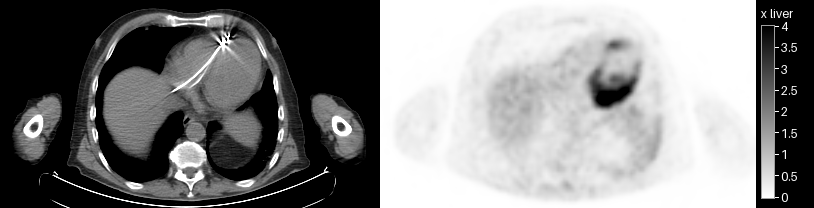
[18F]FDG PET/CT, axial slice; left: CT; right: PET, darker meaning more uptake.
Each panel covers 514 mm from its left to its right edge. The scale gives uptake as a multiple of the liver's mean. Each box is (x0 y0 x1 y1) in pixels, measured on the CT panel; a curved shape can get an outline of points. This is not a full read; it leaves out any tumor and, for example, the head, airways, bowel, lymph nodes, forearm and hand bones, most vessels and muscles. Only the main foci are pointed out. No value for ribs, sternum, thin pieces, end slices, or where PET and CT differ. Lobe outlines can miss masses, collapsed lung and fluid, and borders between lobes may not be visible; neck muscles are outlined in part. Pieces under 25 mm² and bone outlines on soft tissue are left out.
Lower chest and upper abdomen.
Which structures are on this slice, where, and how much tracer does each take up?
[{"structure": "liver", "location": "(103 67 167 149)", "uptake": "here 1.1 times the whole liver's mean"}, {"structure": "left lower lobe", "location": "outline 262,89 273,90 276,100 277,133 272,154 265,161 264,167 251,177 231,179 223,176 212,167 206,148 210,160 223,169 237,169 252,160 263,139 262,121 251,106 239,109 and (207 122 220 146)", "uptake": "mean uptake 0.7 times the liver's away from the focus"}, {"structure": "right lower lobe", "location": "outline 104,86 101,93 100,114 105,131 112,143 128,156 146,157 169,118 178,111 182,113 182,132 168,150 168,167 160,176 146,181 132,181 121,176 109,165 101,148 95,119 97,88", "uptake": "mean uptake 0.4 times the liver's"}, {"structure": "right middle lobe", "location": "(98 26 191 87)", "uptake": "mean uptake 0.2 times the liver's"}, {"structure": "left upper lobe", "location": "(262 71 273 89)"}, {"structure": "spleen", "location": "(227 114 259 145)"}, {"structure": "myocardium", "location": "outline 240,40 250,42 259,53 258,79 252,91 240,102 228,108 216,108 202,94 199,82 218,53 229,44", "uptake": "mean uptake 2.4 times the liver's"}, {"structure": "right atrium", "location": "(167 63 189 90)"}, {"structure": "left ventricle", "location": "(208 46 253 99)", "uptake": "mean uptake 1.7 times the liver's"}, {"structure": "right ventricle", "location": "(175 34 234 82)", "uptake": "mean uptake 0.9 times the liver's"}, {"structure": "aorta", "location": "(186 122 205 140)", "uptake": "mean uptake 0.8 times the liver's"}, {"structure": "inferior vena cava", "location": "(164 96 177 110)"}, {"structure": "left deep back muscles", "location": "(194 181 231 195)", "uptake": "mean uptake 0.6 times the liver's"}, {"structure": "right deep back muscles", "location": "(152 183 186 195)", "uptake": "mean uptake 0.7 times the liver's"}, {"structure": "left humerus", "location": "(332 116 351 136)", "uptake": "mean uptake 0.3 times the liver's"}, {"structure": "right humerus", "location": "(24 115 42 137)", "uptake": "mean uptake 0.2 times the liver's"}, {"structure": "sternum", "location": "(171 17 208 25)"}, {"structure": "vertebrae (parts of two levels)", "location": "(174 142 203 167) and (176 170 183 175) and (196 171 201 175) and (175 175 203 189)"}, {"structure": "right ribs", "location": "(105 44 114 60) and (93 77 97 93) and (90 106 95 120) and (92 128 97 141) and (99 153 109 171) and (126 182 142 188)"}, {"structure": "left ribs", "location": "(257 41 266 57) and (274 76 277 93) and (278 106 283 120) and (278 129 283 141) and (270 153 278 167) and (236 180 253 186)"}]
There is a focus of increased uptake at the edge of the left lower lobe (peak uptake 1.4 times the liver's mean), at (271 144 275 157).